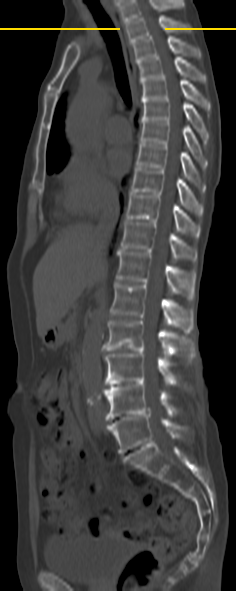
The yellow line on this side view shows where the following axial slice lies.
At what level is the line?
The line runs through the body of T2.
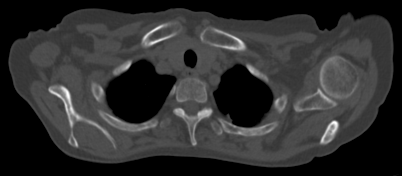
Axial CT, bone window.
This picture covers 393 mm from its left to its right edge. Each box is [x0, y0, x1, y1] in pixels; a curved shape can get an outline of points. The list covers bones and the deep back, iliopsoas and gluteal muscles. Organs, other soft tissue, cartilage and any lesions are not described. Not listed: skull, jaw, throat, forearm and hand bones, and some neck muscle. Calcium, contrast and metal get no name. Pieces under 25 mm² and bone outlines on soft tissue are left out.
| Structure | Location |
|---|---|
| T2 vertebra | [176, 78, 206, 103] and outline 173,109 183,110 189,116 194,116 203,109 211,112 208,117 201,118 195,124 195,145 190,143 187,124 179,115 173,114 |
| part of T3 | [212, 123, 222, 134] and [160, 119, 168, 126] |
| left 1st rib | [246, 64, 267, 81] |
| left 2nd rib | [274, 96, 285, 112] |
| left 3rd rib | [219, 119, 276, 135] |
| right 1st rib | [114, 61, 130, 75] |
| right 2nd rib | [92, 84, 104, 101] |
| right 3rd rib | outline 98,111 110,114 126,124 142,124 155,120 157,122 154,126 141,130 120,129 101,117 |
| left clavicle | [201, 28, 247, 51] |
| right clavicle | [140, 22, 179, 46] |
| left humerus | [319, 56, 359, 100] |
| left scapula | [294, 87, 339, 111] and [320, 120, 339, 144] |
| right scapula | outline 56,84 68,89 75,109 100,125 112,141 96,126 77,122 73,127 77,146 69,142 70,127 63,102 48,90 |
| left deep back muscles | [197, 124, 221, 146] |
| right deep back muscles | [157, 119, 185, 141] |